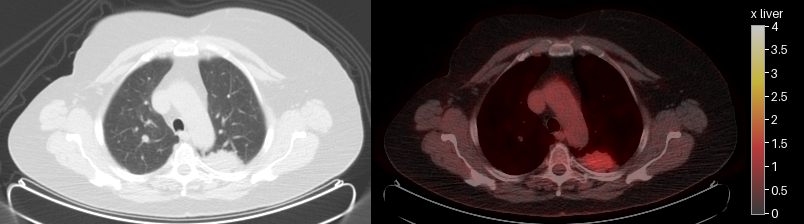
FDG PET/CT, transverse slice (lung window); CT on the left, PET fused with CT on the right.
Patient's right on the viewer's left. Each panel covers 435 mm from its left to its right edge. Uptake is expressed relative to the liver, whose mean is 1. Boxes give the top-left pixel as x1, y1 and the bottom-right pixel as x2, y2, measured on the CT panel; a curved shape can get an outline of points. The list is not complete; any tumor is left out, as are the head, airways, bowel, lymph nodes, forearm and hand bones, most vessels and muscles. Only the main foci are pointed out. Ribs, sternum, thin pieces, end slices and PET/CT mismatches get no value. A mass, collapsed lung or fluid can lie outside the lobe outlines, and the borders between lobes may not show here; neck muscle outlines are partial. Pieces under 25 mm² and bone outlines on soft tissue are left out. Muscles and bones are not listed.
The slice passes through the chest.
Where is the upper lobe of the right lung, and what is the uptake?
At x1=103 y1=56 x2=178 y2=173; about 0.3 x liver.
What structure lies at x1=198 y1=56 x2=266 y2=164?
Upper lobe of the left lung, about 0.2 x liver.
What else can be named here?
Aorta: x1=172 y1=82 x2=212 y2=146; about 0.8 x liver
There is a focus of increased uptake in the chest, left of the midline (up to 1.5 x liver), at x1=214 y1=158 x2=222 y2=165.